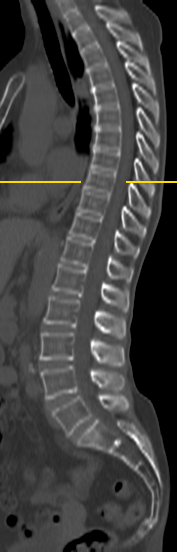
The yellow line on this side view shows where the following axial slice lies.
The slice is at T9.
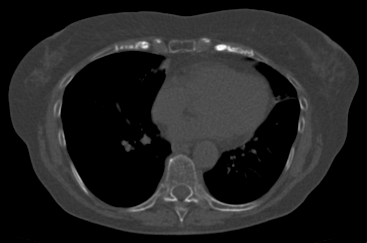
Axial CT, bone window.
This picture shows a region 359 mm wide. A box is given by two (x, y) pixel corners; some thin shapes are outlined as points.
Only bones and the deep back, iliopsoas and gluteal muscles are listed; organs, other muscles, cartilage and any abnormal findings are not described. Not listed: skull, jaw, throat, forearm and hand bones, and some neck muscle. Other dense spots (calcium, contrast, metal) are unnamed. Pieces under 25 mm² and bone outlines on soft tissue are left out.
Part of T8: (174, 206)-(187, 220). T9 at (162, 156)-(207, 208). Left rib 4 at (251, 52)-(267, 62). The left rib 5 is at (288, 76)-(301, 89). The left rib 6 is at (299, 98)-(307, 109). Left rib 7: (299, 118)-(304, 132). Left rib 8: (285, 147)-(293, 171). The left rib 9 is at outline (199, 185) (207, 195) (220, 203) (233, 206) (248, 203) (256, 203) (256, 205) (239, 211) (217, 209) (209, 205) (201, 196). The right rib 4 is at (91, 47)-(117, 60). The right rib 5 is at (59, 73)-(73, 88). The right rib 6 is at (54, 101)-(61, 115). Right rib 7: (59, 130)-(65, 146). Right rib 8: (71, 164)-(88, 196). The right rib 9 is at (128, 185)-(163, 211). Sternum at (168, 41)-(197, 52). Left paraspinal muscles at (186, 207)-(222, 225). Right paraspinal muscles at (142, 207)-(176, 223).